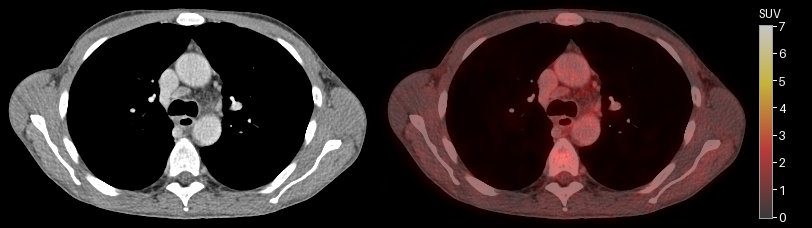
PET/CT with FDG, axial slice; CT on the left, PET fused with CT on the right.
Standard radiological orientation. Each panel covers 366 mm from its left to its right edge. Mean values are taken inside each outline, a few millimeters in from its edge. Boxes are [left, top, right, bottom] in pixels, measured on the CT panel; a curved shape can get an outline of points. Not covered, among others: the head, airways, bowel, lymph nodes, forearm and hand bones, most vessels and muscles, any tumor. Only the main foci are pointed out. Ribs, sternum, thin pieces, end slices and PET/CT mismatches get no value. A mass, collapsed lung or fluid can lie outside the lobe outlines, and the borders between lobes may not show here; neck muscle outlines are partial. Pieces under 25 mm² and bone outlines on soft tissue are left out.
Chest.
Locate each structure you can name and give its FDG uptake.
Left lower lobe, [201, 146, 280, 188], SUVmean 0.3. Right lower lobe, [90, 127, 172, 188], SUVmean 0.3. Left upper lobe [193, 23, 312, 169]: SUVmean 0.3. Right upper lobe [67, 24, 192, 166]: SUVmean 0.3. Aorta [176, 53, 211, 86] and [193, 115, 221, 145]: SUVmean 1.6. Left deep back muscles, [192, 192, 221, 211], SUVmean 0.8. Right deep back muscles [150, 194, 180, 211]: SUVmean 0.8. The left scapula is at outline 329,140 339,140 340,144 326,152 309,174 289,186 275,202 272,202 271,200 288,184 312,168. The right scapula is at outline 32,115 38,115 44,120 49,139 60,156 71,167 78,182 74,180 42,132 33,123. The sternum is at [177, 13, 203, 24]. Vertebra [170, 138, 198, 176] and [167, 183, 203, 203]: SUVmean 2.0. The right ribs are at [84, 38, 104, 59] and [59, 93, 68, 117] and [64, 140, 77, 162] and [89, 177, 117, 194]. Left ribs: [279, 40, 302, 63] and [313, 87, 320, 105] and [306, 123, 314, 145] and [261, 164, 294, 193].